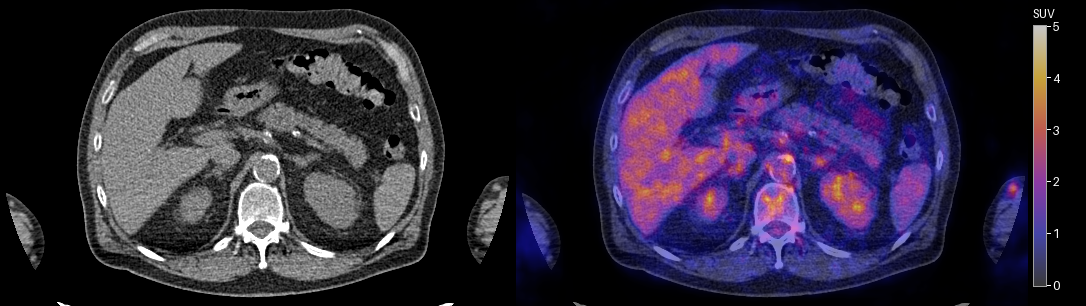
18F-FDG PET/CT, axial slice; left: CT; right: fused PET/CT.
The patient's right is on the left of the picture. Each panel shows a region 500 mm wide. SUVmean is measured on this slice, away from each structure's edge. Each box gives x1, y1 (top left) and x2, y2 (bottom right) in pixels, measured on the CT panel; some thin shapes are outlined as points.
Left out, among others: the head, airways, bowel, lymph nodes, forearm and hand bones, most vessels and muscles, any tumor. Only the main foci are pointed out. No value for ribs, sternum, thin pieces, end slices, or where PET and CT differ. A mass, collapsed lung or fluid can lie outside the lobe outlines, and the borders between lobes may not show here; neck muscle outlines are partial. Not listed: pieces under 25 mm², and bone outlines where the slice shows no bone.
The slice passes through the abdomen.
Left adrenal gland at x1=291 y1=154 x2=317 y2=166. Right adrenal gland: x1=206 y1=166 x2=228 y2=179. Left kidney, x1=304 y1=172 x2=357 y2=228, SUVmean 2.6. The right kidney is at x1=178 y1=187 x2=211 y2=222, SUVmean 2.5. Liver x1=101 y1=43 x2=240 y2=233: SUVmean 2.4. Pancreas outline 277,103 319,118 324,124 334,124 346,134 353,135 364,144 367,159 355,166 348,157 336,148 329,148 305,128 295,125 284,131 264,125 258,120 258,114: SUVmean 1.3. The spleen is at x1=374 y1=164 x2=414 y2=230, SUVmean 1.7. The stomach is at x1=223 y1=77 x2=277 y2=116, SUVmean 1.6. Aorta x1=252 y1=155 x2=279 y2=180: SUVmean 2.1. The inferior vena cava is at x1=211 y1=144 x2=239 y2=166, SUVmean 2.0. Portal and splenic vein, x1=194 y1=129 x2=225 y2=145 and x1=298 y1=134 x2=323 y2=149, SUVmean 2.3. Left deep back muscles, x1=269 y1=247 x2=348 y2=277, SUVmean 0.7. Right deep back muscles, x1=181 y1=247 x2=256 y2=277, SUVmean 0.7. Vertebra, x1=238 y1=183 x2=282 y2=268, SUVmean 2.2. Right ribs at x1=103 y1=81 x2=113 y2=102 and x1=94 y1=134 x2=100 y2=148 and x1=97 y1=184 x2=105 y2=205 and x1=213 y1=239 x2=228 y2=250 and x1=137 y1=246 x2=162 y2=260. Left ribs at x1=411 y1=106 x2=419 y2=119 and x1=421 y1=150 x2=425 y2=168 and x1=283 y1=223 x2=287 y2=231 and x1=377 y1=232 x2=394 y2=250 and x1=301 y1=243 x2=334 y2=256.